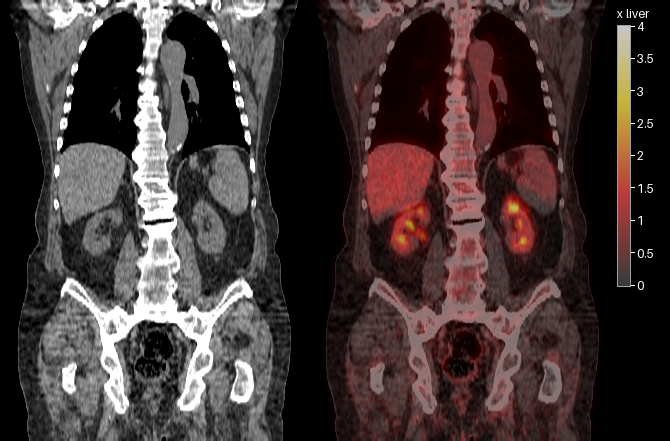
PET/CT with FDG, coronal slice; left: CT; right: fused PET/CT.
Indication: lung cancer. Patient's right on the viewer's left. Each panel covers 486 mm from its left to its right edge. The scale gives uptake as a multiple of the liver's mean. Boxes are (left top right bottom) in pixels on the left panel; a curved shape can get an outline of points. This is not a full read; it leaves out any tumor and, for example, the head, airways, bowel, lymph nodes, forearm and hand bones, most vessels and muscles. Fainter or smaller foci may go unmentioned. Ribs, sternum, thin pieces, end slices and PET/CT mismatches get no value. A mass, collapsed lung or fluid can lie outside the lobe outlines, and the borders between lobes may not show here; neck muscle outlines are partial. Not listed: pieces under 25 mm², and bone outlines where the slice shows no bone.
The plane lies in the back part of the trunk.
Anatomy and uptake:
Left kidney: (191 200 225 252); about 1.5 x liver
Right kidney: (82 210 121 255); about 1.4 x liver
Liver: (58 144 124 224); here 1.1 times the whole liver's mean
Lower lobe of the left lung: (182 78 248 155) and (182 81 187 99); about 0.2 x liver
Lower lobe of the right lung: (61 66 137 155); about 0.2 x liver
Upper lobe of the left lung: (167 13 231 80); about 0.2 x liver
Upper lobe of the right lung: (74 13 141 80); about 0.2 x liver
Spleen: (208 144 248 215) and (189 153 197 168); about 0.6 x liver
Aorta: (161 41 188 152); about 0.7 x liver
Pulmonary artery: (187 78 198 99)
Left gluteus maximus: (259 366 263 371)
Right gluteus maximus: (45 366 60 402) and (67 425 74 434)
Left gluteus medius: (223 297 266 359); about 0.2 x liver
Right gluteus medius: (45 297 87 362); about 0.2 x liver
Left gluteus minimus: (215 313 226 359)
Right gluteus minimus: outline 81,307 83,307 87,313 90,313 96,322 97,340 94,340 92,337 88,319 84,313 81,312
Left iliopsoas muscle: outline 178,222 181,222 184,230 187,231 193,250 200,281 198,296 211,297 212,294 222,294 220,302 217,303 217,306 212,306 211,309 199,309 197,302 194,302 193,299 186,299 180,293 179,272 182,260 178,249; about 0.2 x liver
Right psoas muscle: (114 235 136 299); about 0.3 x liver
Right iliopsoas muscle: (90 294 114 312)
Left iliac bone and ischium: outline 238,278 243,278 246,281 252,291 251,296 238,296 237,299 230,303 230,306 227,306 214,319 208,341 208,349 211,350 212,357 211,368 206,374 202,375 201,381 204,387 200,391 198,406 195,406 194,409 180,409 177,403 184,393 188,369 193,353 198,346 194,337 188,337 188,328 196,321 197,313 210,313 211,310 214,310 225,296 226,291 229,290 231,285 235,284; about 0.4 x liver
Right iliac bone and ischium: outline 67,278 73,278 74,281 77,281 77,284 83,288 91,302 101,313 110,313 111,310 115,310 116,321 122,337 113,341 113,349 121,369 123,393 128,400 128,406 124,412 116,412 114,403 105,390 105,385 110,375 100,362 103,344 100,337 100,325 96,316 85,306 84,302 76,299 75,296 70,296 69,293 64,293 61,296 61,291; about 0.4 x liver
Sacrum: (116 303 197 334); about 0.5 x liver
Left clavicle: (196 0 204 2)
Right clavicle: (92 0 107 5)
Left femur: (231 360 252 402); about 0.2 x liver
Right femur: (62 363 75 393)
Left humerus: (233 0 263 18); about 0.1 x liver
Right humerus: (42 0 73 21); about 0.2 x liver
Left scapula: (212 0 219 12) and (236 16 240 21)
Right scapula: (55 0 94 27); about 0.5 x liver
Vertebrae (parts of 17 levels): (130 0 151 12) and (158 0 172 12) and (144 13 165 27) and (146 28 162 43) and (145 41 159 55) and (149 56 153 58) and (147 66 151 68) and (146 69 151 77) and (147 81 151 83) and (141 84 156 99) and (139 100 159 118) and (137 119 165 137) and (132 138 165 159) and (134 156 167 177) and (137 178 170 199) and (141 200 173 218) and (145 222 173 243) and (144 241 178 262) and (139 263 178 284) and (137 285 176 302); about 0.7 x liver
Right ribs: (116 0 126 5) and (92 19 102 30) and (79 41 85 52) and (71 63 77 74) and (67 88 72 96) and (64 103 69 112) and (60 119 66 127) and (57 138 61 149) and (55 166 58 177) and (54 200 58 209)
Left ribs: (179 0 193 8) and (168 9 171 15) and (208 22 217 30) and (222 41 229 52) and (229 63 235 71) and (233 81 239 90) and (236 97 243 105) and (241 116 247 124) and (245 131 250 143) and (251 160 254 171) and (252 200 255 205)
On PET there is increased uptake at (200 203 210 212), (210 222 212 227) and (212 238 217 243), in or next to the left kidney (brightest of these: up to 3.5 x liver). On PET there is increased uptake at (90 235 96 243), (98 219 105 230) and (111 210 113 212), in or next to the right kidney (highest among them: up to 3.0 x liver).